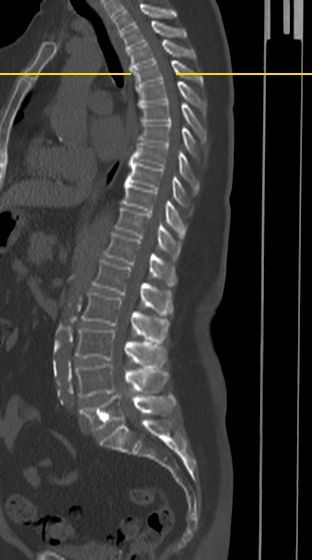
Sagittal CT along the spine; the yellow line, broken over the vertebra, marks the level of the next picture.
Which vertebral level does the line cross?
The line crosses the T4 vertebral body.
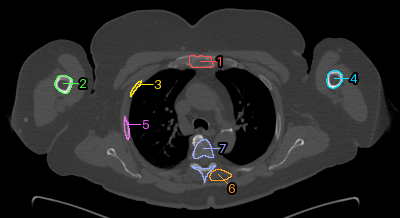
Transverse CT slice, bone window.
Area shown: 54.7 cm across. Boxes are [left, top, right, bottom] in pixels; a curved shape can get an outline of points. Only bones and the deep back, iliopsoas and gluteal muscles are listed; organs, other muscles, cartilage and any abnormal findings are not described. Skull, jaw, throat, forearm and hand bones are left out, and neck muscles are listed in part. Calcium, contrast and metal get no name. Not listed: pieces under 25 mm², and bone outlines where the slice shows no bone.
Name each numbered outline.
1: sternum
2: right humerus
3: right 3rd rib
4: left humerus
5: right 4th rib
6: left deep back muscles
7: T4 vertebra
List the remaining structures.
Part of T5: [191, 163, 198, 166]
Left 2nd rib: [232, 61, 237, 66]
Left 3rd rib: [259, 75, 271, 89]
Left 4th rib: [276, 114, 280, 139]
Left 5th rib: [238, 168, 250, 170]
Left scapula: [269, 138, 303, 168]
Right scapula: [107, 148, 140, 177]
Right deep back muscles: [178, 170, 201, 182]